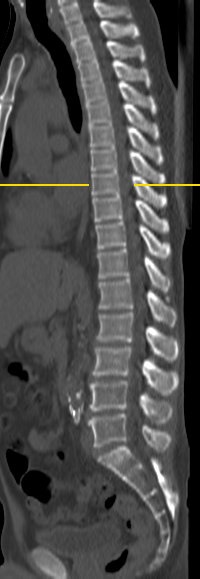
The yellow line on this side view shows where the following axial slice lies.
The line crosses the T9 vertebral body.
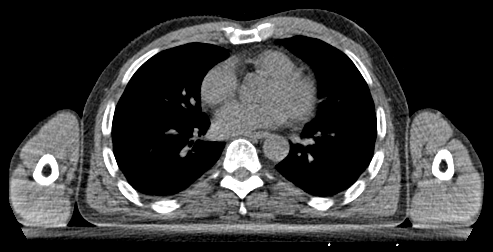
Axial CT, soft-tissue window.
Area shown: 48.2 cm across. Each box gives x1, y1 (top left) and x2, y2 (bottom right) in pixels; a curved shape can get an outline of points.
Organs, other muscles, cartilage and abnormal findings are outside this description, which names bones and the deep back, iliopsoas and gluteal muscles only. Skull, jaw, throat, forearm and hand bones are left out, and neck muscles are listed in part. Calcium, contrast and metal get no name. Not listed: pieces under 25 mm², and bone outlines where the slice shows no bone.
The part of T8 is at x1=240 y1=204 x2=245 y2=212. T9 vertebra: x1=223 y1=139 x2=259 y2=172 and x1=220 y1=177 x2=262 y2=197. Left 5th rib: x1=346 y1=51 x2=371 y2=84. The left 6th rib is at x1=377 y1=108 x2=385 y2=136. Left 7th rib: x1=369 y1=153 x2=382 y2=178. Left 8th rib: x1=343 y1=182 x2=362 y2=203. Left 9th rib at x1=308 y1=198 x2=328 y2=209. Right 5th rib: x1=123 y1=50 x2=156 y2=83. Right 6th rib: x1=103 y1=105 x2=113 y2=133. Right 7th rib: x1=105 y1=150 x2=117 y2=175. Right 8th rib at x1=120 y1=182 x2=141 y2=204. Right 9th rib: x1=154 y1=201 x2=179 y2=212. Sternum: x1=232 y1=28 x2=261 y2=43. Left humerus at x1=432 y1=149 x2=453 y2=180. Right humerus at x1=34 y1=154 x2=58 y2=185. Left deep back muscles: x1=248 y1=190 x2=294 y2=215. The right deep back muscles are at x1=188 y1=190 x2=236 y2=215.